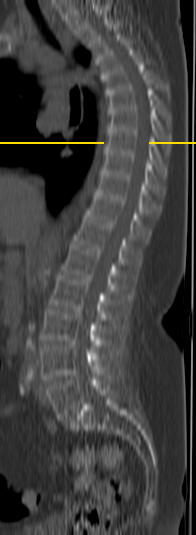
Sagittal CT along the spine; the yellow line, broken over the vertebra, marks the level of the next picture.
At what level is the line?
The slice is at T8.
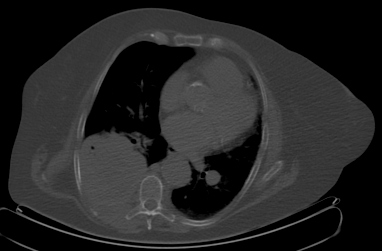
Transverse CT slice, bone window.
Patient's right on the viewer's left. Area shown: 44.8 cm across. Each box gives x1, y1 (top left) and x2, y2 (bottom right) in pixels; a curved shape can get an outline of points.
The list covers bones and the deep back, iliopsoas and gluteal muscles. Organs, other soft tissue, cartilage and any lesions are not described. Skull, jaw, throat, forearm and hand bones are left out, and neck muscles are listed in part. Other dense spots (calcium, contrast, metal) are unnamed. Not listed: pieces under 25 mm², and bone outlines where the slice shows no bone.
| Structure | Location |
|---|---|
| part of T7 | x1=147 y1=219 x2=150 y2=228 |
| T8 vertebra | outline 152,175 162,186 160,205 173,216 173,220 158,213 144,212 128,219 126,215 140,203 141,182 |
| left 5th rib | x1=250 y1=63 x2=266 y2=106 |
| left 6th rib | x1=262 y1=125 x2=267 y2=147 |
| left 7th rib | x1=243 y1=161 x2=259 y2=194 |
| left 8th rib | x1=181 y1=219 x2=214 y2=225 |
| right 5th rib | x1=94 y1=42 x2=129 y2=93 |
| right 6th rib | x1=77 y1=115 x2=85 y2=137 |
| right 7th rib | x1=74 y1=154 x2=80 y2=190 |
| right 8th rib | x1=88 y1=208 x2=127 y2=221 |
| sternum | x1=173 y1=34 x2=203 y2=45 |
| left scapula | x1=264 y1=162 x2=281 y2=179 |
| left deep back muscles | x1=153 y1=217 x2=179 y2=229 |
| right deep back muscles | x1=113 y1=216 x2=145 y2=229 |